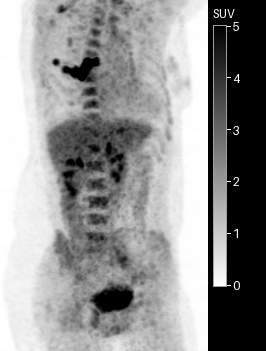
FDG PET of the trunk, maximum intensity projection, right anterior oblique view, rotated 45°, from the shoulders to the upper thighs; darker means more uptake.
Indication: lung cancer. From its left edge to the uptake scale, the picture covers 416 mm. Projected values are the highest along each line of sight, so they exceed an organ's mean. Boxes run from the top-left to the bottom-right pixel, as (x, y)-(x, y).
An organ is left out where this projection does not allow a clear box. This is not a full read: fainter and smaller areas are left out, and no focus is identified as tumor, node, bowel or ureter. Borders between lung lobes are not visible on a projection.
| Structure | Location | Uptake |
|---|---|---|
| liver | (46, 112)-(155, 198) | projected value about SUV 3.2 |
| left kidney | (99, 137)-(132, 197) | peak above SUV 5, the top of the scale |
| right kidney | (54, 154)-(92, 212) | peak above SUV 5, the top of the scale |
| urinary bladder | (88, 286)-(134, 314) | peak above SUV 5, the top of the scale |
Increased uptake in the right lung field, in or next to the right lower lobe covers (61, 56)-(100, 81) (peak above SUV 5, the top of the scale). Focal uptake in the right lung field, in or next to the right upper lobe, at (52, 59)-(60, 65): peak above SUV 5, the top of the scale. A focus of increased uptake lies in the lower neck or upper chest, right of the midline, at (58, 5)-(66, 12); peak SUV 4.7 in this picture.